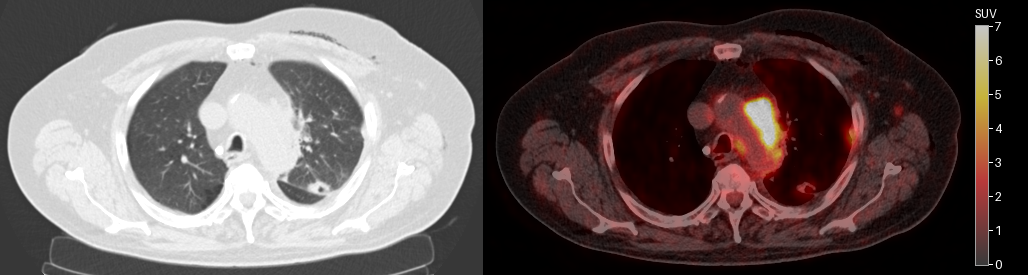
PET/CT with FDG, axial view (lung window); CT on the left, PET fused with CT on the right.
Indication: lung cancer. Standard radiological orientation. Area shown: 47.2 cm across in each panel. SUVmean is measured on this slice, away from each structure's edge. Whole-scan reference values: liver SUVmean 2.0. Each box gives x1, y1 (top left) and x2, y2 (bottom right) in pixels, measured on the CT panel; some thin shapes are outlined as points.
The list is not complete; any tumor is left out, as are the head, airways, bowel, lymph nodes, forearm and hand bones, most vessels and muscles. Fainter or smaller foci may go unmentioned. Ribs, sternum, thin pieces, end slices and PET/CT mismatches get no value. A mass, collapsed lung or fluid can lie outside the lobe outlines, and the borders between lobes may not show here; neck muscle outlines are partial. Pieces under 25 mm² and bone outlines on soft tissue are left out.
Thoracic level.
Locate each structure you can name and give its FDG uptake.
Left lower lobe at x1=278 y1=182 x2=323 y2=204. Left upper lobe x1=269 y1=60 x2=363 y2=191: SUVmean 0.5, well below the liver. Right upper lobe, x1=126 y1=62 x2=226 y2=214, SUVmean 0.4, well below the liver. Aorta x1=229 y1=94 x2=290 y2=171: SUVmean 1.4 outside the foci, below the liver. The left deep back muscles are at x1=254 y1=215 x2=288 y2=239, SUVmean 0.7. Right deep back muscles, x1=207 y1=217 x2=242 y2=242, SUVmean 0.7. Left scapula at outline 400,163 412,166 413,169 398,178 393,194 366,217 368,228 364,230 345,226 335,232 340,224 359,218 392,192. Right scapula: outline 77,168 82,170 88,194 95,202 122,220 144,222 149,232 136,226 113,232 106,230 111,224 110,217 91,201 79,180 66,175 68,171. The sternum is at x1=227 y1=43 x2=254 y2=59. The vertebrae (parts of two levels) are at x1=229 y1=165 x2=263 y2=190 and x1=231 y1=191 x2=240 y2=208 and x1=254 y1=192 x2=263 y2=205 and x1=241 y1=206 x2=260 y2=241 and x1=266 y1=206 x2=283 y2=219 and x1=214 y1=208 x2=230 y2=222. The right ribs are at x1=127 y1=75 x2=156 y2=107 and x1=117 y1=135 x2=126 y2=170 and outline 226,183 231,196 212,216 210,224 186,227 166,224 147,213 134,193 161,211 185,217 211,208 223,196. Left ribs: x1=323 y1=60 x2=354 y2=88 and x1=364 y1=105 x2=376 y2=134 and outline 368,162 350,198 319,218 287,218 264,195 267,184 273,195 294,207 322,211 334,204 341,191.
A focus of increased uptake lies at the edge of the aorta, at x1=257 y1=95 x2=297 y2=149; peak above SUV 7, the top of the scale. Focal uptake at the edge of the aorta, at x1=287 y1=151 x2=293 y2=156: peak SUV 4.5 in this picture. There is a focus of increased uptake in the chest, near the midline, next to the aorta (peak SUV 4.2 in this picture), at x1=246 y1=141 x2=253 y2=153. A focus of increased uptake lies in the chest, left of the midline, next to the left upper lobe and a left rib, at x1=359 y1=129 x2=368 y2=145; peak SUV 3.8 in this picture.